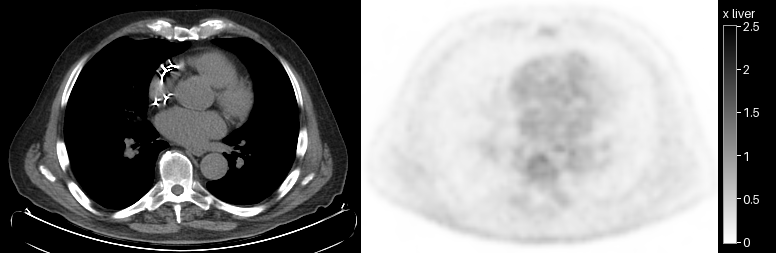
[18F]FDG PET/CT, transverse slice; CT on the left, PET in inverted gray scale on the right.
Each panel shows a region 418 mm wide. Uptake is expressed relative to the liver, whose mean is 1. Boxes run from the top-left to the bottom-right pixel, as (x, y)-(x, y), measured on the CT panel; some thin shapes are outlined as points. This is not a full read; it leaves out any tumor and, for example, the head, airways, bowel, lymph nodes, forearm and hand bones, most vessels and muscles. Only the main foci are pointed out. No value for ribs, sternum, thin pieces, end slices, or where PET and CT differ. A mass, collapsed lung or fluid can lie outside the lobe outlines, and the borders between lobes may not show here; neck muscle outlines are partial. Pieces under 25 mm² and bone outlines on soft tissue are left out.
Thoracic level.
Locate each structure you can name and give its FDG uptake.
Left lower lobe (207, 116)-(297, 204): mean uptake 0.2 times the liver's. Right lower lobe, (65, 126)-(167, 208), mean uptake 0.2 times the liver's. The right middle lobe is at (64, 40)-(189, 139), mean uptake 0.2 times the liver's. The left upper lobe is at (214, 39)-(296, 134), mean uptake 0.1 times the liver's. Right upper lobe: (136, 39)-(164, 46). Myocardium at (216, 79)-(252, 117). Left atrium (157, 107)-(223, 144): mean uptake 0.7 times the liver's. Right atrium, (147, 66)-(175, 104), mean uptake 0.7 times the liver's. The right ventricle is at (186, 51)-(236, 87), mean uptake 0.6 times the liver's. Aorta, (175, 77)-(208, 105) and (200, 153)-(228, 180), mean uptake 0.7 times the liver's. Left deep back muscles, (182, 205)-(216, 222), mean uptake 0.4 times the liver's. Right deep back muscles (145, 205)-(173, 224): mean uptake 0.4 times the liver's. Left scapula at (304, 176)-(311, 182). Right scapula: (41, 167)-(53, 180). The sternum is at (173, 27)-(198, 40). Vertebrae (parts of two levels), (147, 152)-(208, 210) and (174, 205)-(180, 221), mean uptake 0.8 times the liver's. The right ribs are at outline (79, 64) (81, 66) (80, 70) (68, 94) (66, 103) (62, 106) (61, 103) (65, 87) (72, 72) and (57, 143)-(68, 170) and outline (159, 182) (162, 184) (161, 189) (144, 208) (126, 216) (115, 216) (118, 212) (139, 201) and outline (72, 183) (87, 199) (89, 207) (95, 212) (86, 208) (73, 195) (69, 188) (69, 185). Left ribs at outline (283, 63) (286, 64) (297, 83) (301, 97) (301, 106) (297, 103) (292, 82) and (297, 131)-(306, 155) and (279, 171)-(297, 197) and outline (194, 182) (220, 202) (233, 207) (260, 208) (260, 210) (252, 215) (239, 215) (219, 208) (207, 200) (204, 192) (194, 188).